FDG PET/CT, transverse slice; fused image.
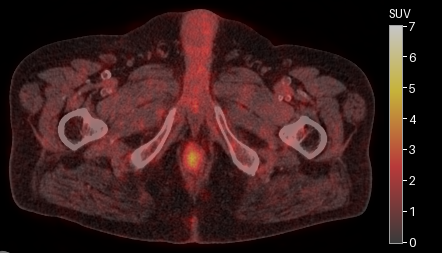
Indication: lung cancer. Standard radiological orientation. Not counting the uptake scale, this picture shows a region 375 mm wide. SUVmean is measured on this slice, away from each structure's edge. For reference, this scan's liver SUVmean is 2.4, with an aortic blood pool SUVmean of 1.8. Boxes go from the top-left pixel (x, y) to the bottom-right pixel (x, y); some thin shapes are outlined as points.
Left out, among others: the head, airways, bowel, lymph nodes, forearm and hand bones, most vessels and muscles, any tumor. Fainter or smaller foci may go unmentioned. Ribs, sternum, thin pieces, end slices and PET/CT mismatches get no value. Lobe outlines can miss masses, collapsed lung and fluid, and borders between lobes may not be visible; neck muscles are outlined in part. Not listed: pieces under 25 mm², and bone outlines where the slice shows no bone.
The slice passes through the pelvis.
Outlined structures:
Left gluteus maximus: (241, 172) to (344, 220); SUVmean 0.6
Right gluteus maximus: (42, 166) to (149, 219); SUVmean 0.6
Left inferior pubic (ischiopubic) ramus and ischium: outline (215, 104) (223, 112) (231, 133) (257, 154) (258, 165) (254, 174) (248, 174) (233, 162) (216, 122); SUVmean 1.3
Right inferior pubic (ischiopubic) ramus and ischium: outline (173, 108) (174, 119) (160, 150) (143, 167) (136, 168) (132, 163) (133, 152) (159, 133); SUVmean 1.2
Left femur: (280, 116) to (326, 158); SUVmean 0.8
Right femur: (58, 108) to (106, 149); SUVmean 0.8
There is increased uptake outside the named organs at (190, 155) to (193, 162) (peak SUV 4.5 in this picture).